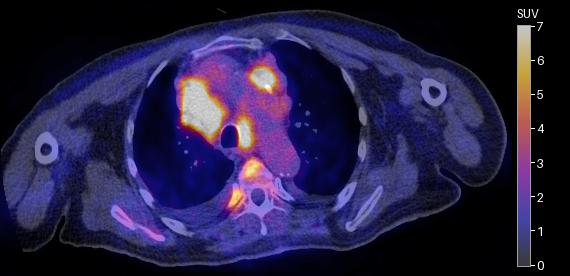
[18F]FDG PET/CT, axial view; PET fused with CT.
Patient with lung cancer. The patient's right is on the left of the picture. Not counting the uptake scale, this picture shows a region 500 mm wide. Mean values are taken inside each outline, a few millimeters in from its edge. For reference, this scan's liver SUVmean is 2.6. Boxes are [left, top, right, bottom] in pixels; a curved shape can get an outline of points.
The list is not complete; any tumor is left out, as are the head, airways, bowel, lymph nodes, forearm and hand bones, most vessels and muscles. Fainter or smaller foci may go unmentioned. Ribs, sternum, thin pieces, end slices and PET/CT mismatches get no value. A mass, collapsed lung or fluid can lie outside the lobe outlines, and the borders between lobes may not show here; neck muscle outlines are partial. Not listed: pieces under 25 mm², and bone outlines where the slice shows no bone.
Thoracic level.
Outlined structures:
- Lower lobe of the left lung: [292, 144, 356, 195]; mean SUV 0.8, well below the liver
- Lower lobe of the right lung: [167, 191, 211, 207]
- Upper lobe of the left lung: [272, 41, 357, 147]; mean SUV 0.6, well below the liver
- Upper lobe of the right lung: [134, 68, 233, 206]; mean SUV 0.9, well below the liver
- Aorta: [226, 73, 299, 175]; mean SUV 2.5, similar to the liver
- Left paraspinal muscles: [268, 211, 300, 232]; mean SUV 1.6
- Right paraspinal muscles: [221, 214, 257, 237]; mean SUV 1.6
- Left humerus: [421, 78, 446, 105]; mean SUV 0.8
- Right humerus: [35, 132, 57, 163]; mean SUV 0.9
- Left scapula: outline 379,186 381,188 379,197 370,212 353,229 348,229 347,223 356,217 361,207
- Right scapula: outline 113,205 119,207 135,223 163,238 157,240 145,232 139,232 138,227 137,230 133,230 126,226 112,215
- Sternum: [195, 35, 253, 56]
- Vertebrae (parts of two levels): [238, 159, 271, 180] and [231, 182, 290, 220] and [261, 222, 265, 234]; mean SUV 1.9 away from the focus
- Right ribs: [147, 62, 165, 86] and [127, 121, 133, 143] and [129, 159, 136, 177] and [229, 184, 240, 206] and [141, 190, 153, 207] and [163, 218, 193, 235]
- Left ribs: [282, 32, 310, 47] and [341, 68, 353, 92] and [358, 108, 365, 124] and [358, 141, 365, 161] and [274, 179, 291, 199] and [332, 182, 354, 210]
Increased uptake in the chest, right of the midline, next to the upper lobe of the right lung covers [179, 75, 228, 142] (peak above the display maximum of SUV 7). Focal uptake in the chest, near the midline, next to the aorta, at [235, 106, 255, 151]: peak above the display maximum of SUV 7. A focus of increased uptake lies in the chest, near the midline, next to the aorta, at [248, 63, 279, 91]; peak above the display maximum of SUV 7. A focus of increased uptake lies at the edge of the spine, at [244, 155, 260, 179]; SUV up to 6.6 here. Focal uptake at the edge of a right rib, at [227, 188, 242, 209]: SUV up to 6.4 here. Uptake next to a vertebra can come from degenerative change or muscle, though infection, inflammation or a tumor can look alike.